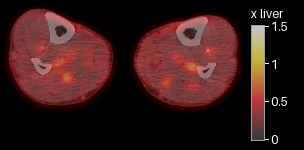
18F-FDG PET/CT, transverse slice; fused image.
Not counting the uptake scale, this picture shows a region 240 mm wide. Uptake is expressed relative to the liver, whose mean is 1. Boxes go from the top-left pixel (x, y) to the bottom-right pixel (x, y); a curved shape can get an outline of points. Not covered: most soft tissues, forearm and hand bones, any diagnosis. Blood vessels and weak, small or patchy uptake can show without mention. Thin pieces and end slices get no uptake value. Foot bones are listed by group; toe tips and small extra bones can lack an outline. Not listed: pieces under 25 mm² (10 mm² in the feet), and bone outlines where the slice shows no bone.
The slice passes through the lower legs.
| Structure | Location | Uptake |
|---|---|---|
| left fibula | (197, 62) to (215, 78) | - |
| right fibula | (32, 58) to (50, 74) | - |
| left tibia | (176, 17) to (207, 46) | mean uptake 0.1 times the liver's |
| right tibia | (45, 12) to (74, 44) | mean uptake 0.1 times the liver's |